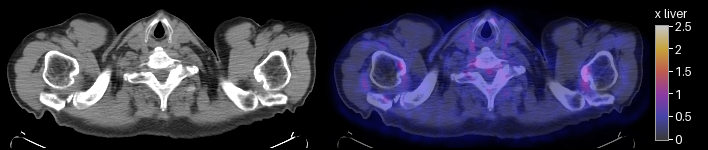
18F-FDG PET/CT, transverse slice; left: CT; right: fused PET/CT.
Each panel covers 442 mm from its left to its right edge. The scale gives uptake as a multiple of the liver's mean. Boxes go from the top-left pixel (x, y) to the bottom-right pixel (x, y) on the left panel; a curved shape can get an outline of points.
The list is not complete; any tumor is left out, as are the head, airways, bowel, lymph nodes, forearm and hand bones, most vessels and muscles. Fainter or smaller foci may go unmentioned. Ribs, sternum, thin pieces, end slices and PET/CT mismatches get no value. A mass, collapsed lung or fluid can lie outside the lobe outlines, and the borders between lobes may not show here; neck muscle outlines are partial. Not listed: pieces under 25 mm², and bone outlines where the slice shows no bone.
The slice passes through the thoracic inlet.
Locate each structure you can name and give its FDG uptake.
| Structure | Location |
|---|---|
| left thyroid lobe | (172, 35) to (176, 43) |
| left deep back muscles | (169, 87) to (191, 114) |
| right deep back muscles | (134, 87) to (157, 113) |
| left clavicle | (223, 82) to (257, 109) |
| right clavicle | (74, 72) to (108, 105) |
| left humerus | (254, 51) to (290, 92) |
| right humerus | (43, 50) to (78, 89) |
| left scapula | (257, 91) to (286, 105) |
| right scapula | (41, 93) to (65, 110) and (67, 91) to (75, 100) |
| vertebrae (parts of three levels) | (155, 48) to (161, 51) and (140, 51) to (180, 68) and outline (180, 66) (187, 67) (192, 74) (182, 78) (171, 90) (166, 97) (164, 110) (161, 108) (159, 95) (151, 87) (144, 82) (129, 80) (134, 74) (150, 73) (162, 85) (171, 71) |
| right rib | (124, 74) to (130, 79) |
| left rib | (188, 66) to (197, 72) |